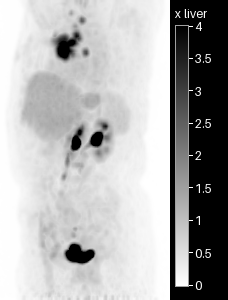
MIP of an FDG PET scan, seen from 60° left of the front (left anterior oblique), from the shoulders to the upper thighs; darker means more uptake.
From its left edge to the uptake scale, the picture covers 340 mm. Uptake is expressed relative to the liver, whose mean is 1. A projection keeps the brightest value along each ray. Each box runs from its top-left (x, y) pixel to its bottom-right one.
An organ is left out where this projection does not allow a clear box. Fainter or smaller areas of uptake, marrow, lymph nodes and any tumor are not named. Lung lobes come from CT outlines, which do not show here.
Liver (18, 69) to (89, 148): around 1.1 on the scale as projected. Spleen, (97, 87) to (133, 138), around 0.7 on the scale as projected. The left kidney is at (85, 117) to (117, 165), peak above the display maximum of 4 x liver. Right kidney (62, 122) to (92, 165): peak above the display maximum of 4 x liver. Bladder, (62, 242) to (96, 265), peak above the display maximum of 4 x liver.
An area of increased uptake lies in the chest, right of the midline, covering (50, 24) to (83, 63); peak above the display maximum of 4 x liver. A focus of increased uptake lies in the chest, near the midline, at (81, 47) to (90, 58); up to 2.8 x liver. There is a focus of increased uptake in the lower neck or upper chest, right of the midline (up to 2.5 x liver), at (77, 17) to (86, 25).